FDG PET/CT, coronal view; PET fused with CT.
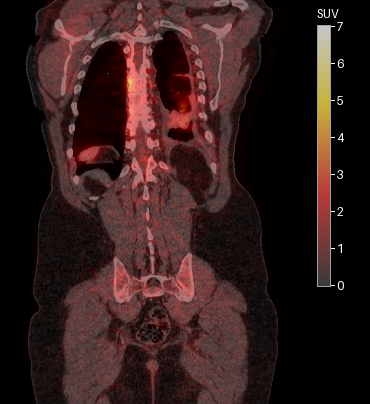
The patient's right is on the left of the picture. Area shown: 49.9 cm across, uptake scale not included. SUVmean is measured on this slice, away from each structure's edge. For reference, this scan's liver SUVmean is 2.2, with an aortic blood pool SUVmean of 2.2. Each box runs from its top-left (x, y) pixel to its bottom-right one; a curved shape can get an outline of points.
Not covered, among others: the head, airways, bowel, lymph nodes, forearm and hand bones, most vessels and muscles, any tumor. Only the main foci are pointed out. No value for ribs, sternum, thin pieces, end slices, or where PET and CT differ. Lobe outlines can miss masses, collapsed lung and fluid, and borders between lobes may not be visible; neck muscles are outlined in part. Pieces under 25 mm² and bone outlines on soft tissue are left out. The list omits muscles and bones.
The plane lies in the back part of the trunk.
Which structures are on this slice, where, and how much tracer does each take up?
The liver is at (80, 147) to (97, 159). Left lower lobe, (155, 71) to (189, 109) and (168, 129) to (191, 139), SUVmean 0.6, well below the liver. Right lower lobe (73, 47) to (125, 155) and (77, 159) to (120, 177): SUVmean 0.5, well below the liver. The left upper lobe is at (153, 31) to (192, 75) and (161, 116) to (167, 130), SUVmean 0.4, well below the liver. The right upper lobe is at (94, 42) to (118, 58).
Focal uptake in the chest, near the midline, next to the spine and the right lower lobe, at (126, 77) to (131, 88): peak SUV 4.2 in this picture. Focal uptake in the chest, left of the midline, at (181, 104) to (184, 110): peak SUV 3.4 in this picture. At the edge of a vertebra, degenerative change or muscle can take up FDG; infection, inflammation or a tumor can look the same.